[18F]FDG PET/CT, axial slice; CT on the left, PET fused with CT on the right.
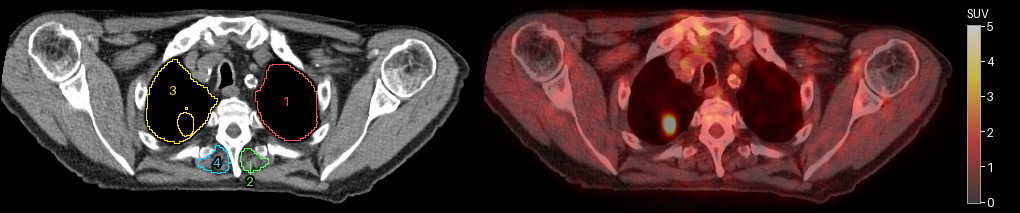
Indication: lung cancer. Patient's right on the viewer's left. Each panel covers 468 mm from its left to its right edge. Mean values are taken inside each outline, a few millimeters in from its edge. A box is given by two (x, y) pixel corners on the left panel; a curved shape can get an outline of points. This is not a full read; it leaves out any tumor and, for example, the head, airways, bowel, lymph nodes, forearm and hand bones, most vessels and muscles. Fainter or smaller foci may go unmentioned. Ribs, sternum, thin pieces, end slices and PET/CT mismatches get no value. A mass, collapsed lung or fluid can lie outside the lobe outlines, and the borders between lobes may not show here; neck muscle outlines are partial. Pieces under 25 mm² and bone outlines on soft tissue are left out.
The slice passes through the thoracic inlet.
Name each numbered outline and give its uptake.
1: left upper lobe, SUVmean 0.6
2: left deep back muscles, SUVmean 0.9
3: right upper lobe, SUVmean 0.6
4: right deep back muscles, SUVmean 0.9
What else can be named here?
Left clavicle: (247, 25)-(265, 47); SUVmean 2.1
Right clavicle: (205, 35)-(212, 42)
Left humerus: (381, 39)-(435, 97); SUVmean 0.6
Right humerus: (29, 22)-(80, 81); SUVmean 0.6
Left scapula: outline (379, 79) (398, 98) (397, 106) (390, 113) (374, 118) (352, 152) (322, 179) (325, 169) (362, 135); SUVmean 1.2
Right scapula: outline (80, 65) (84, 67) (95, 125) (110, 147) (124, 159) (131, 173) (102, 142) (89, 115) (74, 109) (60, 87) (60, 83); SUVmean 1.1
Sternum: (205, 16)-(256, 35)
Vertebrae (parts of three levels): (218, 98)-(248, 113) and (217, 116)-(250, 175) and (200, 147)-(213, 157) and (255, 147)-(267, 155); SUVmean 1.7
Right ribs: (163, 31)-(190, 61) and (135, 84)-(146, 109) and (210, 113)-(216, 124) and (140, 131)-(157, 149) and (177, 146)-(200, 158)
Left ribs: outline (279, 38) (283, 39) (283, 43) (287, 45) (290, 52) (302, 65) (302, 69) (291, 61) (283, 60) (275, 52) (272, 43) and (318, 81)-(330, 110) and (250, 113)-(259, 125) and (311, 124)-(328, 143) and (266, 143)-(297, 157)
There is a focus of increased uptake in the right lung field, in or next to the right upper lobe (peak above SUV 5, the top of the scale), at (180, 115)-(192, 133).